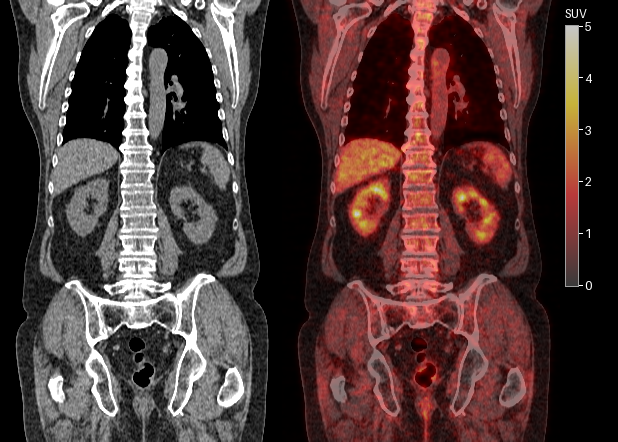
PET/CT with FDG, coronal slice; CT on the left, PET fused with CT on the right.
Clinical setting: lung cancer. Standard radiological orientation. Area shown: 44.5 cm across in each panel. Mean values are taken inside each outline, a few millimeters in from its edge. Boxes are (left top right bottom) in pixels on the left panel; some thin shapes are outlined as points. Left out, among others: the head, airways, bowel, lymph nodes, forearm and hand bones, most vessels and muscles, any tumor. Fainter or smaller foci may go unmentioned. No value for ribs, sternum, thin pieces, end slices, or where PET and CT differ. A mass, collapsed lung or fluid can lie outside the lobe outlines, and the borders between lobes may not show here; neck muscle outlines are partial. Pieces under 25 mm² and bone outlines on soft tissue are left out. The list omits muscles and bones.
The plane lies in the back part of the trunk.
On this slice:
- Left kidney: (169 185 217 242); SUVmean 2.4
- Right kidney: (66 178 108 235); SUVmean 2.6
- Liver: (54 139 117 194); SUVmean 2.4
- Left lower lobe: (162 75 226 153) and (164 79 168 83); SUVmean 0.4
- Right lower lobe: (62 69 124 149); SUVmean 0.5
- Left upper lobe: (148 15 215 93); SUVmean 0.5
- Right upper lobe: (75 15 130 70); SUVmean 0.5
- Spleen: (181 142 229 186) and (200 169 206 173); SUVmean 1.8
- Aorta: (148 49 166 139); SUVmean 1.4
- Pulmonary artery: (176 82 182 91)
On PET there is increased uptake at (178 195 181 199), in or next to the left kidney (peak SUV 4.9 in this picture). On PET there is increased uptake at (72 212 77 216) and (91 187 99 192), in or next to the right kidney (highest among them: peak above SUV 5, the top of the scale).